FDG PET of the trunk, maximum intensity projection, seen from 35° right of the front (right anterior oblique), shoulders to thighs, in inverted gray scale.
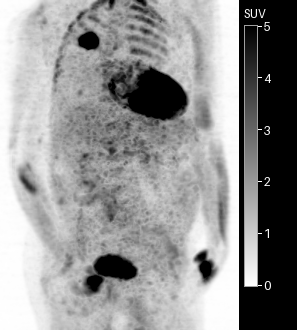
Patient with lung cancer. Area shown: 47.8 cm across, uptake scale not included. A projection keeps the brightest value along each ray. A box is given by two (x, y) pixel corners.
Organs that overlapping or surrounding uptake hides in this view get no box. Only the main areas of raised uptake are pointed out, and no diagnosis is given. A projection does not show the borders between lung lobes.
From top to bottom:
Heart: (97, 58)-(190, 123); peak above SUV 5, the top of the scale
Right kidney: (68, 142)-(108, 197); peak SUV 4.3 in this picture
Urinary bladder: (89, 251)-(143, 285); peak above SUV 5, the top of the scale
A focus of increased uptake lies in the chest, right of the midline, at (75, 29)-(101, 53); peak above SUV 5, the top of the scale. An area of increased uptake lies in or next to an elbow, forearm or hand, covering (194, 251)-(213, 281); peak above SUV 5, the top of the scale. Focal uptake in or next to an elbow, forearm or hand, at (84, 274)-(104, 293): peak above SUV 5, the top of the scale. There is a focus of increased uptake in the lower neck, right of the midline (peak above SUV 5, the top of the scale), at (89, 0)-(115, 12). Increased uptake in the chest, left of the midline covers (128, 3)-(166, 22) (peak SUV 4.5 in this picture). Focal uptake in the lower neck or upper chest, right of the midline, at (75, 8)-(88, 27): peak SUV 4.3 in this picture.